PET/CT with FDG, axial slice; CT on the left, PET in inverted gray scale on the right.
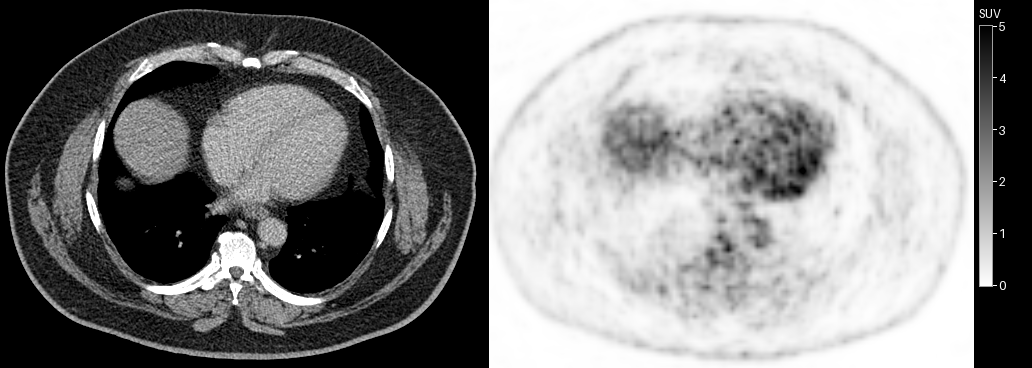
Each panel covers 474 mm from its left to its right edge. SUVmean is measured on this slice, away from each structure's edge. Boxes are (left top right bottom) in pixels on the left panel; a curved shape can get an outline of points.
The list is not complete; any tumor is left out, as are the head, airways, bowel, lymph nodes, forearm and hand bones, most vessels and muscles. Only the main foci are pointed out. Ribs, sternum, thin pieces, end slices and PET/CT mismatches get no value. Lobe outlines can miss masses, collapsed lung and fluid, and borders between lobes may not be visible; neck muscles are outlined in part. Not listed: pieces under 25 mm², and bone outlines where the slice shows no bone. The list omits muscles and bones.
Level of the lung bases and upper abdomen.
Liver (114 99 188 180): SUVmean 2.5. Left lower lobe (269 192 384 292): SUVmean 0.5, well below the liver. Right lower lobe, (98 121 225 283), SUVmean 0.6, well below the liver. Right middle lobe outline 171,62 210,65 216,71 200,80 161,87 135,98 115,117 121,99 132,84: SUVmean 0.2, well below the liver. Left upper lobe at outline 363,107 373,122 382,152 380,195 357,191 345,194 349,179 358,189 368,186 366,176 371,156 361,129. Myocardium outline 328,105 344,116 348,127 347,148 336,171 322,188 311,194 299,197 281,194 278,187 307,178 326,163 338,138 337,124 328,117 304,121 259,161 255,158 255,147 289,116: SUVmean 2.9, above the liver. Left atrium (234 165 277 201): SUVmean 2.7, similar to the liver. Right atrium, (201 113 253 183), SUVmean 2.0, below the liver. The left ventricle is at (260 118 337 186), SUVmean 3.0, above the liver. Right ventricle (229 84 327 148): SUVmean 1.7, below the liver. Aorta, (257 218 287 246), SUVmean 2.2, similar to the liver.